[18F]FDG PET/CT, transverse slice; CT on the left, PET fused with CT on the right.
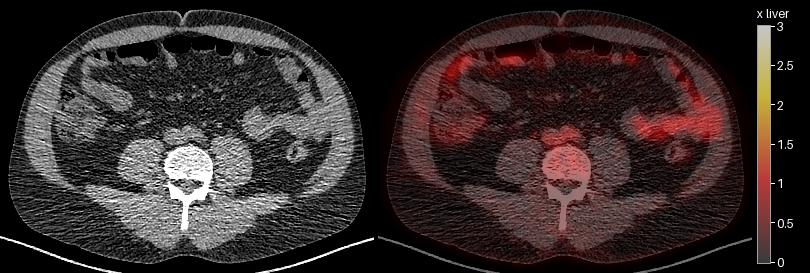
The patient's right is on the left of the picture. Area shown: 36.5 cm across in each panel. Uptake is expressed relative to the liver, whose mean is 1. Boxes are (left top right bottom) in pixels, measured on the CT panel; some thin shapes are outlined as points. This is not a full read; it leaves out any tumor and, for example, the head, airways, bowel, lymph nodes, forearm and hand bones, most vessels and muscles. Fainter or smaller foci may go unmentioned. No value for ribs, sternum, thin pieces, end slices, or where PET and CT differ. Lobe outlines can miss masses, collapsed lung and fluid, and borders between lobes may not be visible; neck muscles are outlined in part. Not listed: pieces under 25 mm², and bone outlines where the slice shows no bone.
The slice passes through the abdomen.
Left common iliac artery: (193 129 203 141). The right common iliac artery is at (182 125 193 136). IVC (163 128 184 144): about 0.7 x liver. Left paraspinal muscles (191 200 250 245): about 0.2 x liver. Right paraspinal muscles (122 197 180 245): about 0.2 x liver. Left psoas muscle (213 137 249 187): about 0.2 x liver. The right psoas muscle is at (121 140 163 182), about 0.2 x liver. Vertebra (164 146 215 228): about 0.7 x liver.